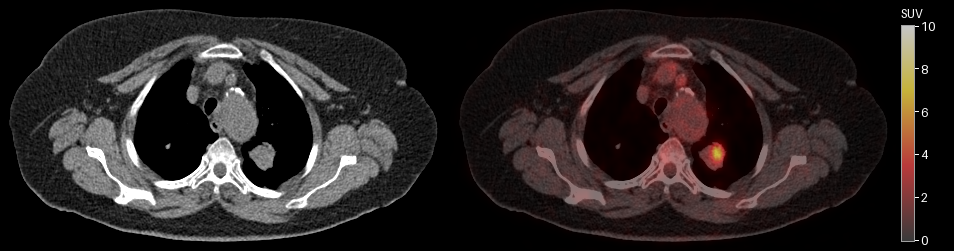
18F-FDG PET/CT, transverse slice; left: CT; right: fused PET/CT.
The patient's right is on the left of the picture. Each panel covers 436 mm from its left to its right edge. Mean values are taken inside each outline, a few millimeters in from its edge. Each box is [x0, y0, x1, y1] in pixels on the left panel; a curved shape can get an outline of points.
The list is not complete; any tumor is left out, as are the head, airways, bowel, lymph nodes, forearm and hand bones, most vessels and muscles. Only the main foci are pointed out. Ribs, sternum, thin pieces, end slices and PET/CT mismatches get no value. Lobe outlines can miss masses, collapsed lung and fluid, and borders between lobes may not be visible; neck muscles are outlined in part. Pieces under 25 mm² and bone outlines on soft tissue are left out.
Chest.
Structures:
Left lower lobe: [245, 170, 278, 187]
Left upper lobe: [243, 63, 310, 182]; SUVmean about 0.3
Right upper lobe: [135, 63, 216, 179]; SUVmean about 0.3
Aorta: [223, 93, 256, 141]; SUVmean about 1.6
Left deep back muscles: [222, 183, 247, 204]; SUVmean about 0.6
Right deep back muscles: [186, 182, 213, 201]; SUVmean about 0.6
Left scapula: outline 345,155 354,156 355,162 343,166 337,176 313,192 304,205 299,207 288,205 292,199 304,196 331,179 339,167 341,158
Right scapula: outline 87,147 100,149 109,172 130,188 148,190 153,202 146,199 132,199 125,203 116,201 119,185 107,174 103,165 88,154; SUVmean about 0.9
Sternum: [202, 44, 240, 57]
Vertebrae (parts of two levels): [206, 137, 235, 161] and outline 211,162 215,162 211,170 219,179 225,176 228,170 226,162 230,162 231,172 244,183 245,192 231,181 216,182 211,179 205,179 198,186 192,187 192,182 208,169; SUVmean about 1.9
Right ribs: [131, 80, 153, 115] and [128, 140, 139, 167] and outline 204,156 207,158 204,170 189,184 179,187 156,185 156,182 185,178 198,168
Left ribs: [265, 54, 302, 98] and [302, 146, 316, 176] and outline 236,160 243,175 253,185 281,193 278,196 265,196 248,189 235,172 234,163
A focus of increased uptake lies in the chest, left of the midline, next to the left upper lobe, at [259, 143, 274, 164]; peak SUV 7.1 in this picture.